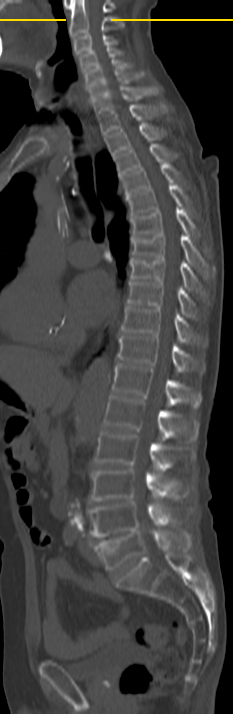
Sagittal CT along the spine; the yellow line, broken over the vertebra, marks the level of the next picture.
Level: C2.
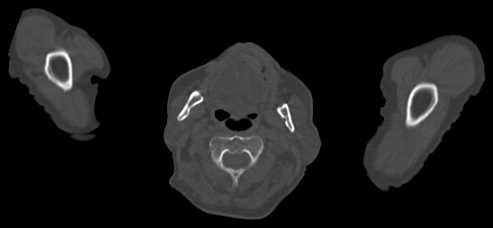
Transverse CT slice, bone window.
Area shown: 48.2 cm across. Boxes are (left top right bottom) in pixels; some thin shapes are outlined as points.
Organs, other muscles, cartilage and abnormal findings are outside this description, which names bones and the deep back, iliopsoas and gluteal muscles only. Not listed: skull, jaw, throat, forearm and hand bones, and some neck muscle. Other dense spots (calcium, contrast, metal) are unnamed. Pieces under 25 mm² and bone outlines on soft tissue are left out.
Anatomy:
- C2: (209 135 262 187)
- Left humerus: (405 80 438 128)
- Right humerus: (44 47 72 91)